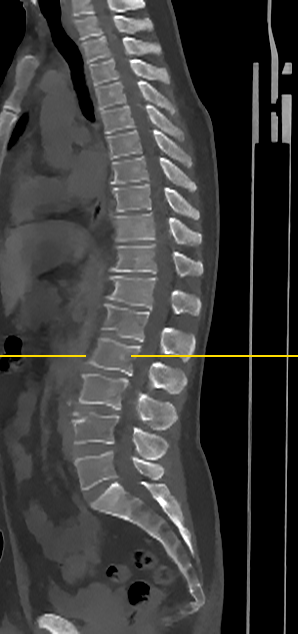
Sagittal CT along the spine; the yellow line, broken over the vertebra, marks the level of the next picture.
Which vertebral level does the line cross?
Level: L2.
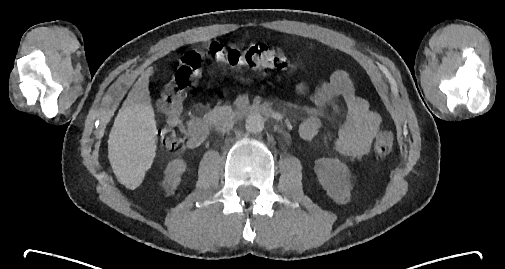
CT, axial slice, soft-tissue window.
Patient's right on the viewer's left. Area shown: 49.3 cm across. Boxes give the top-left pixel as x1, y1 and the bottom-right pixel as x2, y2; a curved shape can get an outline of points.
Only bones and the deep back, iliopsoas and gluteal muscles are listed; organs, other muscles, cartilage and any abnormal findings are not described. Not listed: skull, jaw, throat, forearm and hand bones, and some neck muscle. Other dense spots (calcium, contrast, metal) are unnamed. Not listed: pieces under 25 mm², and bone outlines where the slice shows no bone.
| Structure | Location |
|---|---|
| part of L1 | x1=242 y1=228 x2=252 y2=238 and x1=256 y1=204 x2=262 y2=212 and x1=233 y1=205 x2=238 y2=209 |
| L2 vertebra | outline 240,139 261,142 272,153 273,191 286,201 296,202 298,207 276,201 272,205 272,214 267,214 262,204 254,201 260,194 255,183 236,185 238,201 233,202 226,214 221,201 196,206 196,202 210,198 224,186 228,150 |
| left humerus | x1=440 y1=55 x2=482 y2=103 |
| right humerus | x1=18 y1=50 x2=61 y2=117 |
| left deep back muscles | x1=258 y1=207 x2=328 y2=247 |
| right deep back muscles | x1=170 y1=208 x2=240 y2=247 |
| left psoas | x1=278 y1=154 x2=301 y2=195 |
| right psoas | x1=199 y1=151 x2=218 y2=189 |